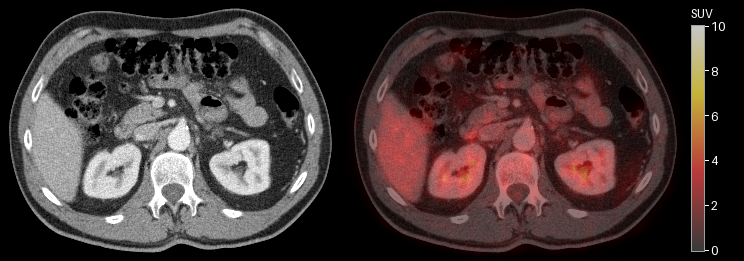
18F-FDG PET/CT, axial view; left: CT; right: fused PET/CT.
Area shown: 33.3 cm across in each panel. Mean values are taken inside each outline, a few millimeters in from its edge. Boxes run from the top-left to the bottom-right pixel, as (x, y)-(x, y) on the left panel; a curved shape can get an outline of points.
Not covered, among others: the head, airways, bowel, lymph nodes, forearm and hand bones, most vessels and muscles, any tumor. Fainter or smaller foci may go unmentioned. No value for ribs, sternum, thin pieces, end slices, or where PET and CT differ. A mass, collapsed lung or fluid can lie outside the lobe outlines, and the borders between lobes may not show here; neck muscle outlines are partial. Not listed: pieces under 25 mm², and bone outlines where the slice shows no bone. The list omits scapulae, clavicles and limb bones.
Abdominal level.
Structures:
Left adrenal gland: (204, 136)-(214, 140)
Left kidney: (209, 139)-(269, 194); SUVmean 2.6, similar to the liver
Right kidney: (84, 144)-(140, 198); SUVmean 3.0, above the liver
Liver: (32, 92)-(84, 202); SUVmean 2.5
Pancreas: (124, 101)-(163, 123) and (204, 123)-(223, 135); SUVmean 1.7, below the liver
Aorta: (167, 127)-(189, 149); SUVmean 1.9, below the liver
Inferior vena cava: (135, 123)-(157, 140); SUVmean 1.9, below the liver
Left deep back muscles: (181, 206)-(263, 235); SUVmean 0.6
Right deep back muscles: (101, 212)-(171, 239); SUVmean 0.6
Right psoas: (141, 178)-(149, 195)
Vertebra: (150, 153)-(200, 217); SUVmean 2.6
Right ribs: (32, 79)-(41, 101) and (24, 131)-(31, 149) and (44, 189)-(60, 205) and (107, 215)-(122, 222)
Left ribs: (292, 71)-(302, 91) and (309, 116)-(314, 132) and (290, 173)-(305, 192) and (222, 209)-(240, 217)
Increased uptake in or close to the left kidney lies at (225, 165)-(244, 182); peak SUV 5.0 in this picture. On PET there is increased uptake at (97, 173)-(101, 181), (115, 172)-(126, 184) and (124, 160)-(132, 166), in or next to the right kidney (highest among them: peak SUV 4.8 in this picture).